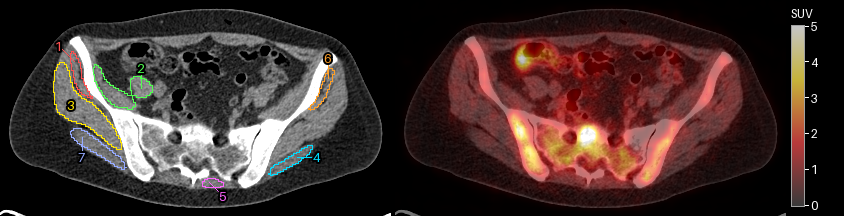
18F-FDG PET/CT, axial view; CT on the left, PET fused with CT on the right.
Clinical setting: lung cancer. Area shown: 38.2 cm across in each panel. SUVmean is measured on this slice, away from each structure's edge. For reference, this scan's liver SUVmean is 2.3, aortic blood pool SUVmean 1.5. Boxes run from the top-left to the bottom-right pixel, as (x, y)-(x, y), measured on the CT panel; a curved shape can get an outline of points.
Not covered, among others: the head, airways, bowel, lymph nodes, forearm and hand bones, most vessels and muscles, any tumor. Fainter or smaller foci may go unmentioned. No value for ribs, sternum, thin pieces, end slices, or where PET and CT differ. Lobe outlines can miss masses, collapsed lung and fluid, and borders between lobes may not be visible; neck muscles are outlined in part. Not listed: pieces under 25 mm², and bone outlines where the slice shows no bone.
Pelvic level.
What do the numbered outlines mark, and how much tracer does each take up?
1: right gluteus minimus
2: right iliopsoas, SUVmean about 0.9
3: right gluteus medius, SUVmean about 0.7
4: left gluteus maximus, SUVmean about 0.5
5: left deep back muscles
6: left gluteus minimus
7: right gluteus maximus, SUVmean about 0.6
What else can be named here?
Left iliac artery: (247, 87)-(253, 94)
Right iliac artery: (154, 79)-(163, 89)
Left iliac vein: (241, 93)-(250, 107)
Right iliac vein: (153, 88)-(161, 97)
Right deep back muscles: (159, 170)-(189, 186); SUVmean about 1.0
Left gluteus medius: outline (336, 76) (343, 81) (346, 93) (337, 120) (323, 134) (308, 138) (287, 154) (273, 158) (274, 148) (285, 131) (327, 100); SUVmean about 0.8
Left iliacus: outline (315, 58) (318, 59) (317, 72) (303, 100) (281, 117) (267, 115) (268, 108) (301, 78) (308, 62); SUVmean about 0.8
Left psoas: (251, 82)-(275, 106); SUVmean about 0.8
Left ilium: outline (328, 51) (337, 60) (321, 76) (314, 101) (281, 131) (263, 175) (255, 183) (242, 186) (239, 178) (250, 166) (253, 144) (261, 130) (259, 125) (267, 119) (284, 119) (299, 106) (315, 80) (319, 62); SUVmean about 2.0
Right ilium: outline (76, 36) (86, 47) (93, 80) (101, 95) (114, 107) (137, 115) (133, 123) (137, 127) (138, 146) (153, 170) (149, 180) (142, 180) (131, 171) (110, 111) (85, 84) (84, 64) (70, 43); SUVmean about 2.8
Sacrum: (136, 116)-(258, 184); SUVmean about 2.1 away from the focus
There is a focus of increased uptake in the sacrum (peak over SUV 5, where the scale ends), at (185, 127)-(200, 146).
There is also increased uptake at (123, 54)-(131, 64) (peak over SUV 5, where the scale ends), outside the named organs.